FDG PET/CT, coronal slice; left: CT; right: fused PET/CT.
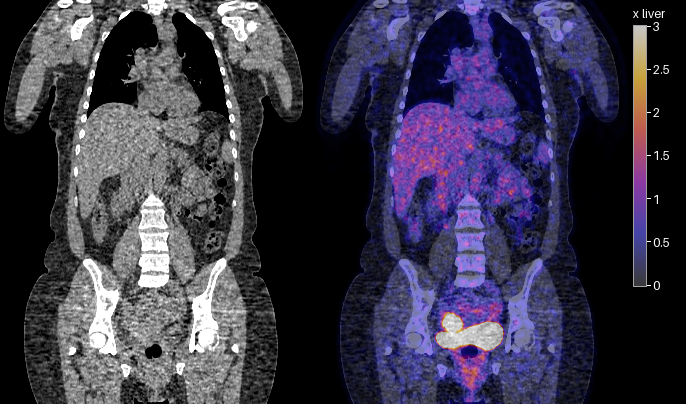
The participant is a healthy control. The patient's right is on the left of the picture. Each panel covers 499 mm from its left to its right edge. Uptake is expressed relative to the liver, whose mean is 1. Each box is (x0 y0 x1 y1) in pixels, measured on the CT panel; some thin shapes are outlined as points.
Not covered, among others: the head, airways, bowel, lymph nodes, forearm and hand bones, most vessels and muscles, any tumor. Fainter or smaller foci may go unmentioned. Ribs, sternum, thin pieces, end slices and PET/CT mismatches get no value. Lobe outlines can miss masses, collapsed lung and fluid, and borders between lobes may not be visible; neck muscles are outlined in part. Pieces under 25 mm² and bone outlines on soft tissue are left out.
The plane lies in the middle of the trunk.
Anatomy and uptake:
Right kidney: (112 196 121 216)
Liver: (77 104 183 219); here 1.1 times the whole liver's mean
Lower lobe of the left lung: (200 95 228 120); about 0.2 x liver
Lower lobe of the right lung: outline 112,94 135,97 135,99 132,103 102,103 101,106 97,106 87,116 91,100
Middle lobe of the right lung: (91 70 135 99); about 0.2 x liver
Upper lobe of the left lung: (172 13 223 99); about 0.2 x liver
Upper lobe of the right lung: (96 13 151 72); about 0.2 x liver
Pancreas: (174 149 190 166); about 0.8 x liver
Spleen: (222 141 231 163); about 0.8 x liver
Stomach with its contents: (168 126 198 145); about 0.7 x liver
Heart muscle: outline 182,85 195,92 199,98 199,106 191,115 184,118 175,118 166,112 167,105 175,113 184,113 189,111 193,104 190,95 182,90
Left atrium: (148 81 179 104); about 0.8 x liver
Right atrium: (139 91 158 109); about 0.9 x liver
Left ventricle: (168 88 192 112); about 0.8 x liver
Aorta: (154 149 167 192) and (159 28 176 41) and (152 69 163 82); about 0.8 x liver
Left iliac vein: (168 280 182 296)
IVC: (131 152 148 195) and (138 104 153 120); about 0.9 x liver
Portal or splenic vein: (172 154 174 159)
Pulmonary artery: (152 48 173 66); about 0.9 x liver
Left gluteus maximus: (224 363 240 403) and (235 313 243 342); about 0.2 x liver
Right gluteus maximus: (62 359 82 403) and (59 315 67 349); about 0.2 x liver
Left gluteus medius: (216 268 242 337); about 0.2 x liver
Right gluteus medius: (62 266 90 337); about 0.2 x liver
Left gluteus minimus: outline 214,296 217,300 218,312 222,316 228,331 227,336 222,336 218,323 214,318 214,310 212,308 212,299; about 0.3 x liver
Right gluteus minimus: outline 92,297 95,299 95,314 82,339 80,334 82,333 84,322 88,317 88,309
Left iliopsoas muscle: (167 218 210 298); about 0.2 x liver
Right iliopsoas muscle: (97 218 139 287); about 0.2 x liver
Left iliac bone and acetabulum: outline 219,259 224,259 226,265 215,280 210,302 211,317 217,323 217,328 215,331 202,331 199,336 196,334 194,343 204,347 203,352 197,352 196,349 190,352 188,345 190,344 194,321 192,303 197,296 204,292 212,269; about 0.5 x liver
Left ischiopubic ramus: (175 363 184 374)
Right iliac bone and acetabulum: (82 259 117 355); about 0.6 x liver
Right ischiopubic ramus: (121 364 129 375)
Sacrum: (139 275 168 286); about 0.6 x liver
Left clavicle: (218 0 243 15); about 0.4 x liver
Right clavicle: (78 0 89 3)
Left femur: (198 328 218 349) and (232 344 237 352); about 0.3 x liver
Right femur: (89 332 104 349) and (69 347 74 355); about 0.2 x liver
Left humerus: (246 20 256 33)
Left scapula: (222 12 246 41) and (244 1 256 11); about 0.4 x liver
Right scapula: (70 16 92 40) and (58 0 72 8); about 0.4 x liver
Vertebrae (parts of six levels): (147 0 164 3) and (149 6 161 14) and (143 196 161 204) and (139 209 166 227) and (140 233 168 251) and (139 253 168 271); about 0.8 x liver
Right ribs: (118 10 128 19) and (101 32 107 40) and (94 54 98 60) and (90 70 93 78) and (87 88 91 94) and (83 102 87 107) and (82 114 85 122) and (80 130 83 138) and (76 145 79 154) and (74 168 76 176) and (74 196 76 204)
Left ribs: (185 15 194 22) and (205 32 213 39) and (214 50 219 56) and (220 67 224 74) and (224 85 228 93) and (226 101 231 107) and (229 114 234 122) and (230 130 234 140) and (232 148 235 157) and (235 173 237 181) and (233 201 234 205)
Further areas of uptake in the abdomen or pelvis: (119 312 186 350); peak above the display maximum of 3 x liver.